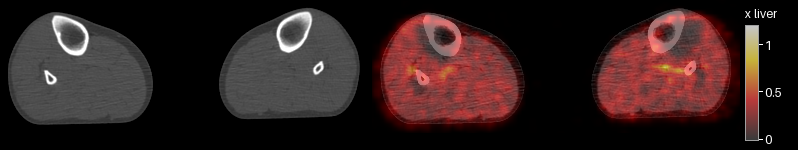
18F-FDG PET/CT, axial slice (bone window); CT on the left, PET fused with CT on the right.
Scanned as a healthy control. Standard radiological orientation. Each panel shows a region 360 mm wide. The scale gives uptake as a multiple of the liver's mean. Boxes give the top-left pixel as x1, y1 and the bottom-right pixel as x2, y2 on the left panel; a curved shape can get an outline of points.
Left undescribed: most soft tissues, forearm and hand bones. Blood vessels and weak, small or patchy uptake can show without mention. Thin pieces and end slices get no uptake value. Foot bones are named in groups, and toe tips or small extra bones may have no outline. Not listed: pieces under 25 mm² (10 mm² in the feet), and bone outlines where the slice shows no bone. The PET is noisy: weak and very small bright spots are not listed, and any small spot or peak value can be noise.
The slice passes through the lower legs.
Left fibula: x1=312 y1=61 x2=323 y2=75. The right fibula is at x1=44 y1=70 x2=56 y2=85. The left tibia is at x1=276 y1=11 x2=312 y2=53, mean uptake 0.2 times the liver's. Right tibia x1=51 y1=14 x2=89 y2=56: mean uptake 0.2 times the liver's.